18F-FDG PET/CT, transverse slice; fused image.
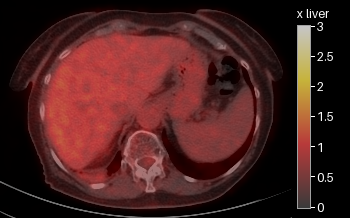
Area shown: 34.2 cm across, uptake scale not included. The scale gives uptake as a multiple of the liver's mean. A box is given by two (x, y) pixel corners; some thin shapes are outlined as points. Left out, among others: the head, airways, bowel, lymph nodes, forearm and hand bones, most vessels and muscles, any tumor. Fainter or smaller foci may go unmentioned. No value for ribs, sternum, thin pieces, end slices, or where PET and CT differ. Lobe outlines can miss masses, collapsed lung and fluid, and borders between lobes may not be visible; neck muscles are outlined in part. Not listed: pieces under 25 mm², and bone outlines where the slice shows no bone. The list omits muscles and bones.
Level of the lung bases and upper abdomen.
Liver, (45, 35)-(189, 167), mean uptake on this slice 1.0 times the whole liver's mean. Left lower lobe at outline (167, 141) (171, 149) (180, 158) (195, 163) (199, 168) (208, 167) (213, 175) (222, 170) (220, 163) (225, 162) (227, 159) (237, 159) (247, 149) (224, 172) (213, 177) (207, 177) (206, 179) (198, 179) (182, 172) (173, 163) (164, 144) and (244, 69)-(253, 89). The spleen is at (172, 87)-(250, 161), mean uptake 0.6 times the liver's. The stomach is at (157, 48)-(207, 120), mean uptake 0.7 times the liver's. The aorta is at (136, 107)-(160, 127), mean uptake 0.8 times the liver's. Inferior vena cava at (113, 104)-(130, 120).